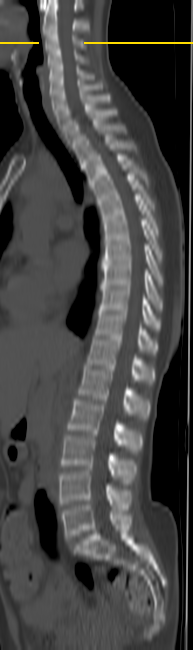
The yellow line on this side view shows where the following axial slice lies.
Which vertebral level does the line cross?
The line runs through the body of C3.
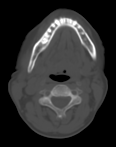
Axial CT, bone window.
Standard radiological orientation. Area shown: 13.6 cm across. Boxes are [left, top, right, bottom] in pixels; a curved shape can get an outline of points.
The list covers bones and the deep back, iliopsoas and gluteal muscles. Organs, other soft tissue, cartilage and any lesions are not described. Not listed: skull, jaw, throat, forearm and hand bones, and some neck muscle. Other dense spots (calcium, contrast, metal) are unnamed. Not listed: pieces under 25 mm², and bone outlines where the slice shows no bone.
The C3 vertebra is at [39, 85, 81, 117].